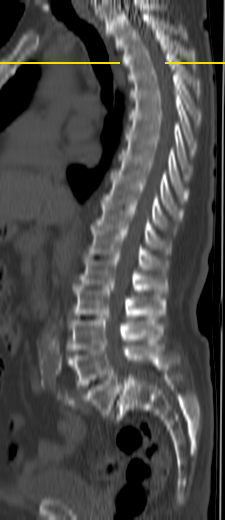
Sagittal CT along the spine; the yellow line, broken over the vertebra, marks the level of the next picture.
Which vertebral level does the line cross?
The slice is at T4.
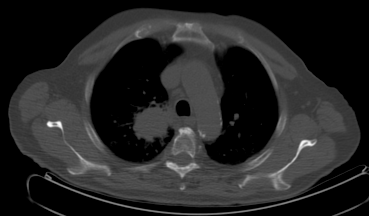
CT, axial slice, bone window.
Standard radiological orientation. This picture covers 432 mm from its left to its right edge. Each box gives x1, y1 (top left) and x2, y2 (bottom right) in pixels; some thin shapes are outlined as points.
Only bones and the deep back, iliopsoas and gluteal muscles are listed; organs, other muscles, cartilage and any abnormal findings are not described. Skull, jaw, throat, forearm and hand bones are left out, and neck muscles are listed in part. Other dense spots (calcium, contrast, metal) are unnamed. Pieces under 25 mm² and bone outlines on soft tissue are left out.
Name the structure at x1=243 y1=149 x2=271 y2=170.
Left 4th rib.
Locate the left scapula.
Outline 302,139 316,141 303,148 285,170 283,179 289,185 287,188 275,188 267,177 254,178 240,185 248,174 270,173 284,166 295,155.
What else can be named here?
Right 2nd rib: x1=115 y1=36 x2=132 y2=52
T4 vertebra: x1=171 y1=130 x2=195 y2=157 and x1=166 y1=162 x2=198 y2=177
Left 2nd rib: x1=248 y1=46 x2=277 y2=89
Right deep back muscles: x1=147 y1=169 x2=177 y2=187
Sternum: x1=172 y1=22 x2=212 y2=47
Right 4th rib: x1=85 y1=123 x2=103 y2=151
Right 5th rib: x1=133 y1=166 x2=149 y2=170
Left 3rd rib: x1=276 y1=113 x2=285 y2=134
Left deep back muscles: x1=187 y1=171 x2=214 y2=188
Right scapula: outline 48,121 60,121 65,140 81,156 106,165 110,172 107,173 101,168 89,168 80,173 70,172 69,169 78,164 78,158 64,141 62,131 58,127 49,127
Right 3rd rib: x1=85 y1=78 x2=92 y2=101